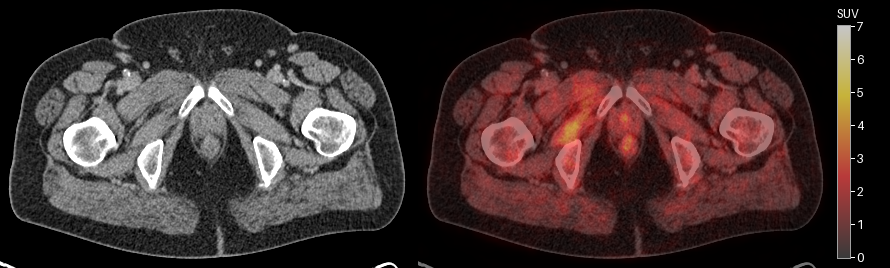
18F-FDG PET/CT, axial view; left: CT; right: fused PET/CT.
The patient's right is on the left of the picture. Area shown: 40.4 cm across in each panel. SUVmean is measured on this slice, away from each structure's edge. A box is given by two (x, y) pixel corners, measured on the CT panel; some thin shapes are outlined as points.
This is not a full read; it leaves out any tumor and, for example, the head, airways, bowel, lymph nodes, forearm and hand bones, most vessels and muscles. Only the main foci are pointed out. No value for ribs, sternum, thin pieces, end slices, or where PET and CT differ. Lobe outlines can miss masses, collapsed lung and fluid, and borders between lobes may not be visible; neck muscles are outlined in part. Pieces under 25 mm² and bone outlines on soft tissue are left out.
Pelvis.
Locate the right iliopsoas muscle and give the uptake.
At (96, 102)-(115, 121); mean SUV 1.4.
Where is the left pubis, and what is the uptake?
At (208, 87)-(233, 116); mean SUV 1.1.
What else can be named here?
Right ischium: (137, 139)-(162, 187); mean SUV 2.1
Right femur: (63, 117)-(115, 167); mean SUV 1.6
Right gluteus maximus: (48, 170)-(195, 232); mean SUV 1.1
Left femur: (301, 108)-(356, 157); mean SUV 1.5
Right pubis: (179, 87)-(202, 116)
Left gluteus maximus: (236, 157)-(376, 230); mean SUV 1.0
Left ischium: (253, 136)-(281, 186); mean SUV 1.8
Left iliopsoas muscle: (297, 91)-(318, 112); mean SUV 1.6